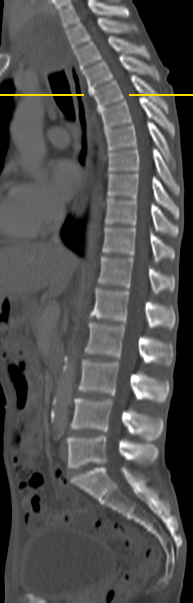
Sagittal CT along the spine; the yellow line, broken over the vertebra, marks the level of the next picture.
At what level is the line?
The line runs through the body of T5.
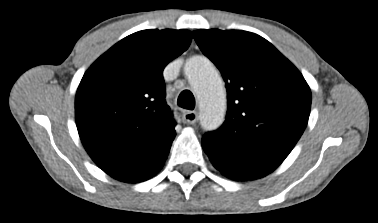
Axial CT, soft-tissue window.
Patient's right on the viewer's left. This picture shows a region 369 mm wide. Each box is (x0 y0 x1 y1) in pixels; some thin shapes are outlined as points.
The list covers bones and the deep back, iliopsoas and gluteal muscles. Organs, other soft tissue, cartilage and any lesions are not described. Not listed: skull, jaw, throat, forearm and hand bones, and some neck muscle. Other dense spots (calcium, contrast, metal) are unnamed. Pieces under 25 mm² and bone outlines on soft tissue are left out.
[{"structure": "T5", "location": "(170 128 202 164) and (168 173 204 197)"}, {"structure": "part of T6", "location": "(154 184 166 191) and (171 172 182 178) and (191 172 199 178)"}, {"structure": "left rib 2", "location": "(240 25 270 41)"}, {"structure": "left rib 3", "location": "(304 70 316 90)"}, {"structure": "left rib 4", "location": "(308 110 316 129)"}, {"structure": "left rib 5", "location": "(276 147 299 174)"}, {"structure": "left rib 6", "location": "(202 166 240 190)"}, {"structure": "right rib 2", "location": "(119 22 147 40)"}, {"structure": "right rib 3", "location": "(71 68 82 92)"}, {"structure": "right rib 4", "location": "(68 121 78 146)"}, {"structure": "right rib 5", "location": "(86 164 107 181)"}, {"structure": "right rib 6", "location": "(137 163 171 191)"}, {"structure": "sternum", "location": "(177 15 207 27)"}, {"structure": "left scapula", "location": "outline 329,137 339,137 341,141 337,145 327,147 318,165 295,184 283,199 270,204 259,203 261,199 280,193 312,168 320,156 324,141"}, {"structure": "right scapula", "location": "outline 35,115 48,118 56,147 94,189 93,191 84,187 72,167 58,154 47,130 34,119"}, {"structure": "left paraspinal muscles", "location": "(193 184 221 203)"}, {"structure": "right paraspinal muscles", "location": "(153 185 181 204)"}]